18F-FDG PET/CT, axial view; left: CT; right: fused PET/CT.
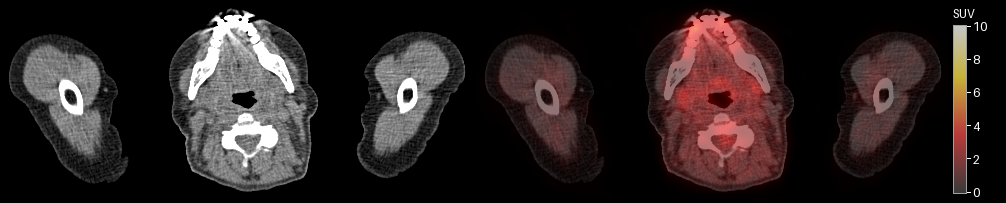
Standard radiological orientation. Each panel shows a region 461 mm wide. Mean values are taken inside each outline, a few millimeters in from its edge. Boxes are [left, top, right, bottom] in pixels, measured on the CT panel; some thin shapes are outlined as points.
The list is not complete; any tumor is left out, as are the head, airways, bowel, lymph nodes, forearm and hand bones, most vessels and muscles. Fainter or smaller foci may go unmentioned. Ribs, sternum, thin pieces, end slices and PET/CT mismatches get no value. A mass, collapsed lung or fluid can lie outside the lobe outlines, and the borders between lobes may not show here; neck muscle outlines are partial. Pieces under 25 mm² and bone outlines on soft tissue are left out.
Level of the middle cervical spine.
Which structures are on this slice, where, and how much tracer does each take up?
| Structure | Location | Uptake |
|---|---|---|
| left humerus | [397, 77, 416, 113] | SUVmean 0.7 |
| right humerus | [59, 79, 83, 115] | SUVmean 0.6 |
| cervical vertebrae (parts of two levels) | [238, 113, 251, 121] and [221, 122, 276, 152] and [243, 159, 247, 166] | - |
Focal uptake at the level of the middle of the neck, over 4 cm in front of the spine, at [210, 20, 231, 48]: peak SUV 4.4 in this picture. Focal uptake at the level of the middle of the neck, over 4 cm in front of the spine, near the midline, at [234, 18, 253, 35]: peak SUV 4.1 in this picture. There is a focus of increased uptake at the level of the middle of the neck, near the midline, in front of the spine (peak SUV 3.9 in this picture), at [234, 78, 251, 87]. A focus of increased uptake lies at the level of the middle of the neck, left of the midline, in front of the spine, at [274, 82, 282, 93]; peak SUV 3.8 in this picture. Focal uptake at the level of the middle of the neck, far right of the midline, at [203, 90, 211, 104]: peak SUV 3.8 in this picture. A focus of increased uptake lies at the level of the middle of the neck, over 4 cm in front of the spine, near the midline, at [252, 44, 257, 49]; peak SUV 3.3 in this picture.